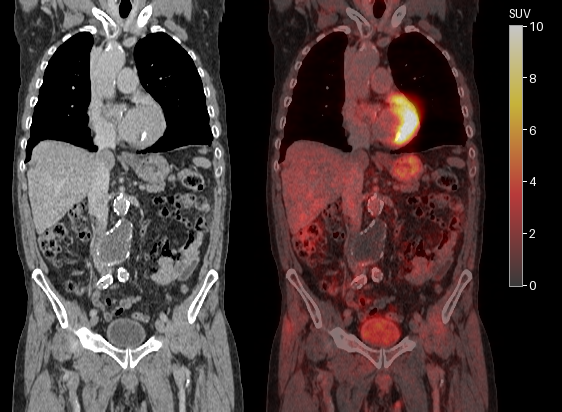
18F-FDG PET/CT, coronal view; CT on the left, PET fused with CT on the right.
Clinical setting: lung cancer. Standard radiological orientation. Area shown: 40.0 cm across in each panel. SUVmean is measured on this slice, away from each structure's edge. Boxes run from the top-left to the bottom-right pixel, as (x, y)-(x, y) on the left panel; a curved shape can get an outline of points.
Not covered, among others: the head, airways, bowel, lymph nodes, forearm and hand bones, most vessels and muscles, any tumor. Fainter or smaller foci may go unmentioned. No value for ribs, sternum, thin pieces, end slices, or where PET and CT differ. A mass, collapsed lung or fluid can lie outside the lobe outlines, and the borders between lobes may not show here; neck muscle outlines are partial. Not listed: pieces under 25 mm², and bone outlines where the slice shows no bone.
The plane lies in the middle of the trunk.
The bladder is at (107, 318)-(144, 347), SUV up to 4.6 here. Liver (28, 140)-(94, 233) and (105, 155)-(114, 169): mean SUV 2.0. The lower lobe of the left lung is at (142, 122)-(212, 153), mean SUV 0.3. The lower lobe of the right lung is at outline (83, 129) (88, 129) (89, 147) (93, 148) (94, 146) (95, 149) (91, 151) (89, 147) (74, 145) (63, 139) (40, 139) (31, 148) (29, 158) (25, 162) (26, 144) (31, 137) (42, 133) (72, 133), mean SUV 0.3. Middle lobe of the right lung (30, 94)-(89, 136): mean SUV 0.3. Upper lobe of the left lung, (133, 34)-(208, 136), mean SUV 0.3. Upper lobe of the right lung (39, 32)-(92, 96): mean SUV 0.4. Pancreas (145, 184)-(163, 192): mean SUV 1.6. Spleen: (193, 157)-(210, 168). The stomach with its contents is at (127, 154)-(168, 184), mean SUV 3.5. Left lobe of the thyroid at (123, 0)-(137, 31). Right lobe of the thyroid, (108, 0)-(122, 25), mean SUV 1.6. The heart muscle is at outline (150, 103) (155, 103) (165, 110) (168, 126) (163, 138) (153, 145) (136, 147) (131, 145) (129, 140) (140, 142) (141, 140) (149, 139) (157, 132) (160, 126) (160, 120) (154, 111) (136, 109), mean SUV 6.0. Left atrium, (119, 112)-(133, 139), mean SUV 1.6. Right atrium (87, 103)-(116, 139): mean SUV 1.3. The left ventricle is at (129, 110)-(159, 141), mean SUV 6.6. Aorta (101, 195)-(132, 261) and (94, 45)-(124, 100): mean SUV 1.1. Left iliac artery, (117, 268)-(128, 280), mean SUV 1.9. Left external iliac artery at (160, 313)-(166, 321). Right iliac artery, (97, 273)-(112, 287) and (89, 309)-(96, 315), mean SUV 1.8. Left external iliac or femoral vein, (155, 318)-(165, 332), mean SUV 0.8. Right iliac vein at (89, 315)-(98, 325). The IVC is at (87, 135)-(115, 239) and (92, 242)-(100, 265), mean SUV 2.0. The portal or splenic vein is at (138, 185)-(144, 188). Pulmonary artery, (116, 67)-(137, 93), mean SUV 1.5. The right gluteus medius is at (34, 302)-(41, 317). Left gluteus minimus (199, 292)-(214, 323): mean SUV 0.8. Right gluteus minimus (37, 287)-(52, 327): mean SUV 1.4. Left iliopsoas muscle (166, 281)-(201, 357): mean SUV 1.4. Right iliopsoas muscle (54, 290)-(86, 329) and (52, 346)-(69, 360): mean SUV 0.8. Left iliac bone outline (210, 270) (214, 270) (216, 278) (208, 288) (198, 307) (198, 312) (190, 323) (187, 315) (188, 309) (197, 297): mean SUV 0.8. Left pubis (129, 337)-(160, 368): mean SUV 1.1. Right acetabulum and pubis outline (81, 328) (86, 328) (94, 335) (96, 333) (100, 335) (107, 343) (119, 350) (126, 350) (125, 368) (104, 351) (93, 351) (89, 347) (84, 347) (77, 334) (77, 331): mean SUV 1.1. Right iliac bone outline (35, 268) (41, 270) (47, 286) (62, 305) (66, 315) (66, 327) (62, 327) (47, 294) (35, 282) (32, 276): mean SUV 1.0. Left clavicle, (137, 6)-(151, 27), mean SUV 0.5. The right clavicle is at (92, 7)-(116, 36), mean SUV 0.7. Right ribs: (80, 26)-(95, 33) and (63, 36)-(69, 40) and (48, 47)-(55, 53) and (40, 62)-(46, 68) and (35, 79)-(41, 87) and (30, 97)-(36, 106) and (26, 118)-(31, 128) and (21, 139)-(25, 149) and (20, 161)-(23, 169). Left ribs at (150, 26)-(163, 33) and (173, 37)-(179, 42) and (188, 51)-(195, 59) and (197, 67)-(202, 76) and (203, 88)-(208, 96) and (208, 107)-(212, 115) and (211, 125)-(217, 138) and (215, 148)-(220, 158) and (215, 167)-(221, 175).
On PET there is increased uptake at (110, 331)-(114, 336), (121, 320)-(130, 329) and (130, 341)-(133, 342), in or next to the bladder (brightest of these: SUV up to 4.6 here).